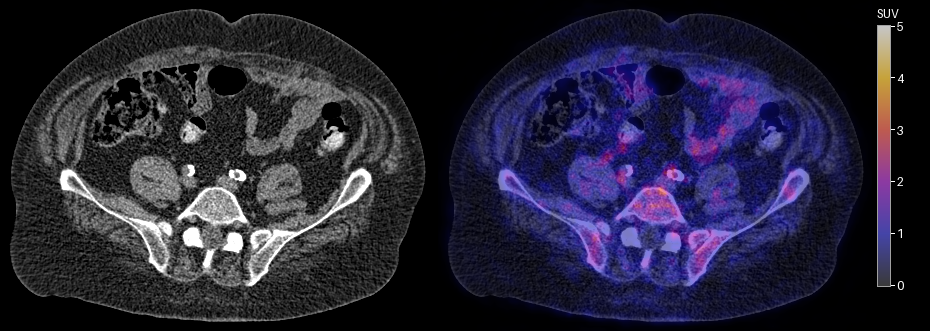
PET/CT with FDG, transverse slice; CT on the left, PET fused with CT on the right.
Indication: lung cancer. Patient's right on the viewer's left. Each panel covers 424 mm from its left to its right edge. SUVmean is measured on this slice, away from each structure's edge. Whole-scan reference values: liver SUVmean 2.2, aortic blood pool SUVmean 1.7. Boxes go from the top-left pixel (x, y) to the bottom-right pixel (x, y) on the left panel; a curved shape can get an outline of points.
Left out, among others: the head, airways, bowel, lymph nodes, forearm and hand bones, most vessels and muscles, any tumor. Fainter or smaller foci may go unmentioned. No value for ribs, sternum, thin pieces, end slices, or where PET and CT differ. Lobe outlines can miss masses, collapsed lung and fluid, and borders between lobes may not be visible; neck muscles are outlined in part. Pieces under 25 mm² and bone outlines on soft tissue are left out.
Pelvis.
The left iliac artery is at (229, 170) to (245, 181). The right iliac artery is at (182, 165) to (193, 175). Left iliac vein: (217, 174) to (239, 192). Right iliac vein at (182, 176) to (196, 189). Left paraspinal muscles, (215, 256) to (244, 284), mean SUV 0.9. Right paraspinal muscles, (172, 245) to (201, 280), mean SUV 0.8. Left gluteus maximus at (285, 259) to (316, 273). The right gluteus maximus is at (120, 259) to (142, 269). Left gluteus medius, outline (365, 194) (370, 194) (367, 223) (355, 237) (328, 244) (294, 263) (277, 264) (280, 254) (292, 242) (324, 227), mean SUV 0.6. The right gluteus medius is at outline (63, 194) (79, 197) (95, 210) (130, 228) (141, 239) (144, 253) (138, 255) (102, 233) (74, 223) (66, 212), mean SUV 0.5. Left psoas muscle, (257, 165) to (299, 210), mean SUV 1.0. Left iliacus muscle, outline (343, 176) (344, 186) (338, 198) (322, 215) (293, 227) (277, 226) (277, 222) (299, 211) (308, 213) (315, 210), mean SUV 0.9. Right psoas muscle, (132, 157) to (178, 200), mean SUV 1.1. Right iliacus muscle, (95, 193) to (147, 216), mean SUV 1.1. Left iliac bone, outline (357, 168) (364, 168) (370, 174) (370, 183) (358, 200) (286, 241) (274, 254) (267, 272) (248, 286) (246, 282) (251, 277) (249, 259) (269, 240) (274, 230) (294, 231) (315, 222) (336, 203) (348, 177), mean SUV 1.6. Right iliac bone, outline (65, 168) (73, 170) (91, 193) (108, 207) (135, 219) (151, 221) (158, 227) (170, 256) (165, 273) (149, 261) (148, 247) (133, 226) (85, 196) (63, 189) (60, 174), mean SUV 1.5. Sacrum (249, 228) to (271, 249) and (157, 221) to (171, 235) and (234, 234) to (241, 243): mean SUV 1.7. Vertebra (179, 187) to (245, 224) and (188, 234) to (201, 246) and (225, 239) to (238, 250) and (203, 250) to (213, 266): mean SUV 1.9.